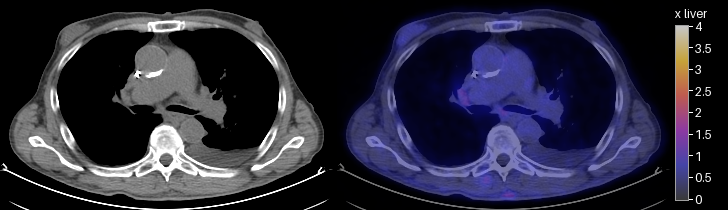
PET/CT with FDG, axial view; CT on the left, PET fused with CT on the right.
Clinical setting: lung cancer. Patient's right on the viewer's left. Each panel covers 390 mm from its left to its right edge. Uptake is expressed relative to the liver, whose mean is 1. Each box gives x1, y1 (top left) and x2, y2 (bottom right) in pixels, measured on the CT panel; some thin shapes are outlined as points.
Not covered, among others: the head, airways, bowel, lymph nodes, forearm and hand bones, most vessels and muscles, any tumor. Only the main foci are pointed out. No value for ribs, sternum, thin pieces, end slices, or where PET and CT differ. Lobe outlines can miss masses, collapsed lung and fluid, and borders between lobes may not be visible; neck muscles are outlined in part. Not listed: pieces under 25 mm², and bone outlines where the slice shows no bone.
The slice passes through the chest.
| Structure | Location | Uptake |
|---|---|---|
| lower lobe of the left lung | x1=198 y1=99 x2=278 y2=152 | about 0.3 x liver |
| lower lobe of the right lung | x1=76 y1=114 x2=161 y2=164 | about 0.3 x liver |
| upper lobe of the left lung | x1=170 y1=30 x2=278 y2=107 | about 0.2 x liver |
| upper lobe of the right lung | x1=57 y1=31 x2=152 y2=139 | about 0.2 x liver |
| aorta | x1=136 y1=44 x2=166 y2=72 and x1=180 y1=117 x2=205 y2=141 | about 0.7 x liver |
| pulmonary artery | outline 176,51 184,53 192,62 196,92 223,107 219,117 210,117 191,106 176,90 151,101 136,102 130,98 133,91 148,85 162,74 171,54 | about 0.7 x liver |
| left paraspinal muscles | x1=171 y1=172 x2=199 y2=189 | about 0.5 x liver |
| right paraspinal muscles | x1=133 y1=173 x2=163 y2=190 | about 0.8 x liver |
| left scapula | outline 294,137 303,139 298,147 285,149 274,160 256,172 251,169 255,164 261,164 272,159 | - |
| right scapula | outline 33,136 41,138 68,162 82,169 77,173 63,163 53,150 32,145 29,139 | - |
| sternum | x1=149 y1=20 x2=182 y2=32 | - |
| vertebrae (parts of two levels) | x1=152 y1=126 x2=180 y2=148 and outline 157,149 173,150 177,159 196,173 188,173 174,167 167,170 154,169 137,176 137,170 156,157 and x1=160 y1=170 x2=171 y2=179 | - |
| right ribs | x1=59 y1=47 x2=77 y2=67 and x1=51 y1=90 x2=58 y2=111 and x1=61 y1=128 x2=74 y2=149 and outline 150,149 153,151 150,161 128,176 106,176 94,172 101,167 119,168 134,164 143,159 | - |
| left ribs | x1=257 y1=44 x2=277 y2=67 and x1=278 y1=90 x2=284 y2=112 and outline 272,130 274,130 275,133 271,143 264,153 255,160 259,146 267,134 and outline 182,148 188,157 198,163 235,172 230,176 203,176 194,166 181,160 179,150 | - |